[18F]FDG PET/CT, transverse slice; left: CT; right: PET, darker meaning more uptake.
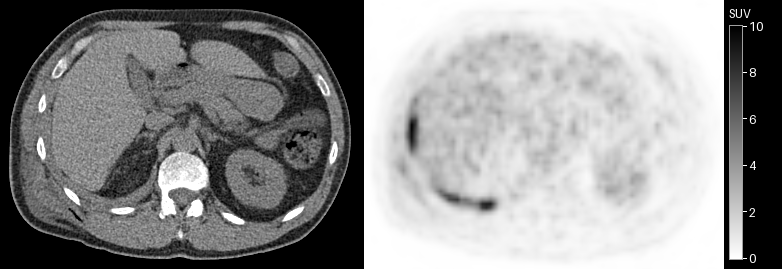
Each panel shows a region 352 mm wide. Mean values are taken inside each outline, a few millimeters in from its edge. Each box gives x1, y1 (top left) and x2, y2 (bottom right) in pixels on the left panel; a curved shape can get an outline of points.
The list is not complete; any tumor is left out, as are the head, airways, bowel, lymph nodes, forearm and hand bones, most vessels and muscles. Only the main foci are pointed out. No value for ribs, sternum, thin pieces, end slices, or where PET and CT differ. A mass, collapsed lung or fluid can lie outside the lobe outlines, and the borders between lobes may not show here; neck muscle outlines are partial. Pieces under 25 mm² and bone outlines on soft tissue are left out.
Abdominal level.
The left adrenal is at x1=207 y1=131 x2=229 y2=142. Right adrenal: x1=136 y1=132 x2=155 y2=139. Gallbladder, x1=127 y1=55 x2=149 y2=94, mean SUV 1.6. The left kidney is at x1=225 y1=149 x2=286 y2=208, mean SUV 2.2. The liver is at x1=51 y1=29 x2=186 y2=190 and x1=191 y1=40 x2=264 y2=77, mean SUV 2.4. Pancreas outline 188,81 204,83 218,92 243,115 246,127 241,131 228,130 224,121 203,100 187,100 174,90: mean SUV 1.5. Stomach with its contents, outline 184,60 191,65 233,75 239,80 273,86 281,97 280,110 266,120 242,113 226,94 204,82 179,77 182,68 173,63, mean SUV 2.0. Aorta, x1=173 y1=128 x2=198 y2=150, mean SUV 2.2. IVC x1=145 y1=111 x2=172 y2=130: mean SUV 2.3. Portal or splenic vein at x1=165 y1=91 x2=186 y2=104 and x1=199 y1=101 x2=218 y2=122. The left paraspinal muscles are at x1=190 y1=214 x2=269 y2=247, mean SUV 0.5. Right paraspinal muscles, x1=90 y1=211 x2=175 y2=245, mean SUV 0.7. Vertebrae (parts of two levels), x1=159 y1=152 x2=207 y2=217 and x1=191 y1=198 x2=203 y2=214 and x1=167 y1=205 x2=173 y2=213 and x1=188 y1=206 x2=196 y2=216, mean SUV 2.0. Right ribs at x1=53 y1=62 x2=64 y2=76 and x1=39 y1=95 x2=45 y2=110 and x1=37 y1=137 x2=44 y2=157 and x1=66 y1=188 x2=78 y2=203 and x1=111 y1=208 x2=131 y2=213. Left ribs at x1=317 y1=76 x2=328 y2=94 and x1=330 y1=141 x2=336 y2=161 and x1=283 y1=206 x2=302 y2=220 and x1=224 y1=214 x2=243 y2=223.
There is also increased uptake at x1=72 y1=187 x2=132 y2=211, x1=41 y1=107 x2=55 y2=154 and x1=50 y1=98 x2=53 y2=105 (highest among them: SUV up to 9.7 here).